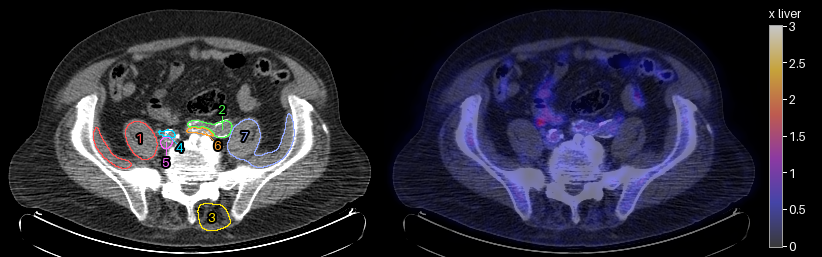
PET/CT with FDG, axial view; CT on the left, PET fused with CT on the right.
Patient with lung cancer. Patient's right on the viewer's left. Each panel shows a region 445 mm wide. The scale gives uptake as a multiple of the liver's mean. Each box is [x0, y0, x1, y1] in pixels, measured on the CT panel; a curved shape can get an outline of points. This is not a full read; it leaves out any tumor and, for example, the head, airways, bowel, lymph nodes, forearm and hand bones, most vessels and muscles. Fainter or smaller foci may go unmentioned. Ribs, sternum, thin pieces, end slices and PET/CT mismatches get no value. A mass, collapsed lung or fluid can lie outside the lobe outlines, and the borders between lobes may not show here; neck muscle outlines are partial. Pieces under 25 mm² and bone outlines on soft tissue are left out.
Pelvis.
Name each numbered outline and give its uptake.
1: right psoas and iliacus, mean uptake 0.2 times the liver's
2: left iliac artery, mean uptake 0.6 times the liver's
3: left deep back muscles, mean uptake 0.3 times the liver's
4: right iliac artery
5: right common iliac vein
6: left iliac vein
7: left iliopsoas, mean uptake 0.2 times the liver's
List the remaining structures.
Right deep back muscles: [149, 199, 185, 231]; mean uptake 0.2 times the liver's
Left gluteus medius: outline 319,135 324,138 327,148 319,176 289,197 269,206 256,206 255,200 265,187 316,150; mean uptake 0.2 times the liver's
Right gluteus medius: outline 60,150 70,151 113,183 124,196 125,204 120,205 103,197 71,178 59,163; mean uptake 0.2 times the liver's
Left ilium: outline 292,95 304,100 312,108 310,148 302,157 270,178 258,190 248,210 237,219 232,208 248,169 273,166 286,155 292,145 294,122 289,103; mean uptake 0.5 times the liver's
Right ilium: outline 89,95 96,97 91,125 93,145 113,168 125,172 135,171 143,187 147,211 141,220 130,208 119,185 81,154 71,140 71,131 77,116 76,106; mean uptake 0.6 times the liver's
Sacrum: [207, 166, 247, 189] and [136, 168, 160, 189] and [168, 183, 174, 187]; mean uptake 0.4 times the liver's
Vertebra: [166, 135, 216, 181] and outline 176,189 188,197 205,189 213,199 206,197 197,200 192,205 194,221 190,222 186,206 167,197; mean uptake 0.5 times the liver's